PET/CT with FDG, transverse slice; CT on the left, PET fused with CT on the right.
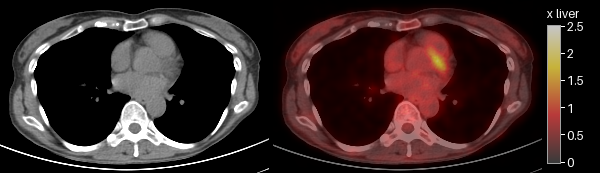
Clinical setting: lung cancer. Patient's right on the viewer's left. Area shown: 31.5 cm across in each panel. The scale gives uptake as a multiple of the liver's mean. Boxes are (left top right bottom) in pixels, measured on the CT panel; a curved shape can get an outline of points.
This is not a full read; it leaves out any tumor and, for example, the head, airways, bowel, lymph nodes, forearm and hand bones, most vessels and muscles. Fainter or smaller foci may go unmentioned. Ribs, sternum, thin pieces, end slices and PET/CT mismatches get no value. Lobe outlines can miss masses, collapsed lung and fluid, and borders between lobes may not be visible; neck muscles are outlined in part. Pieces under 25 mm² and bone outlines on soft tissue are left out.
The slice passes through the chest.
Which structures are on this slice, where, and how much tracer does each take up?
Structures:
- Left lower lobe: (154 80 230 142); mean uptake 0.2 times the liver's
- Right lower lobe: (35 64 125 145); mean uptake 0.2 times the liver's
- Right middle lobe: (37 28 122 77); mean uptake 0.2 times the liver's
- Left upper lobe: (159 24 233 87); mean uptake 0.1 times the liver's
- Right upper lobe: (120 33 130 37)
- Left atrium: (114 71 164 96); mean uptake 0.8 times the liver's
- Right atrium: (110 42 130 70); mean uptake 0.7 times the liver's
- Right ventricle: (147 34 173 56); mean uptake 0.7 times the liver's
- Aorta: (133 48 157 72) and (146 97 166 116); mean uptake 0.7 times the liver's
- Left deep back muscles: (139 141 169 156); mean uptake 0.4 times the liver's
- Right deep back muscles: (102 141 132 156); mean uptake 0.3 times the liver's
- Left scapula: (235 102 247 112)
- Right scapula: (24 116 43 129)
- Sternum: (123 19 147 30)
- Vertebrae (parts of two levels): (110 102 159 146) and (134 145 137 155); mean uptake 0.7 times the liver's
- Right ribs: (64 29 79 38) and (36 44 47 54) and (29 60 35 72) and (32 80 36 95) and (40 107 48 125) and (64 143 99 151)
- Left ribs: (197 30 213 37) and (226 45 236 53) and (234 59 240 70) and (231 80 235 94) and (212 109 227 134) and outline 150,122 166,138 177,143 194,145 192,147 181,148 161,141 149,127